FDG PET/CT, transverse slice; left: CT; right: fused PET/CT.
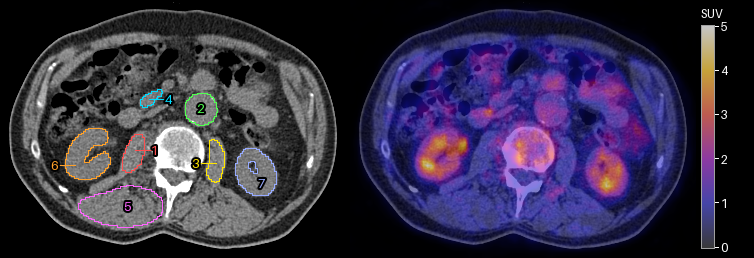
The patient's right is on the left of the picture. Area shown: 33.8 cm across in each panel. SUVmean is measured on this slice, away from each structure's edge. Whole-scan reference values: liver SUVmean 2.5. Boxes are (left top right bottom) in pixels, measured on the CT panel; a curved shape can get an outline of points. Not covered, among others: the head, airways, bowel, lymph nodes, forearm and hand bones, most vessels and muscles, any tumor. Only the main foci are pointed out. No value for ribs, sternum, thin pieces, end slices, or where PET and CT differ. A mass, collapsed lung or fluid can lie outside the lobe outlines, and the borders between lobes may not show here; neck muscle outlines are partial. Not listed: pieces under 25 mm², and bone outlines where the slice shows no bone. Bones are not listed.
Abdominal level.
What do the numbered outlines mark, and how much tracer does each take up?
1: right psoas, SUVmean 1.0
2: aorta, SUVmean 1.7, below the liver
3: left psoas, SUVmean 1.1
4: pancreas
5: right deep back muscles, SUVmean 0.8
6: right kidney, SUVmean 2.9, above the liver
7: left kidney, SUVmean 2.8, similar to the liver
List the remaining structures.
Inferior vena cava: (146 108 159 116)
Left deep back muscles: (175 193 254 233); SUVmean 0.9
On PET there is increased uptake at (254 180 259 187), in or next to the left kidney (peak SUV 4.5 in this picture). On PET there is increased uptake at (73 161 82 168), in or next to the right kidney (peak SUV 4.9 in this picture).